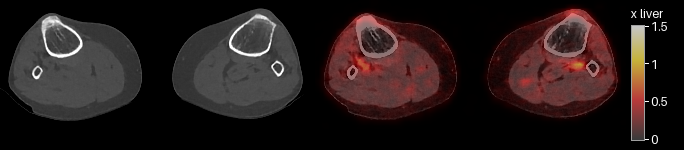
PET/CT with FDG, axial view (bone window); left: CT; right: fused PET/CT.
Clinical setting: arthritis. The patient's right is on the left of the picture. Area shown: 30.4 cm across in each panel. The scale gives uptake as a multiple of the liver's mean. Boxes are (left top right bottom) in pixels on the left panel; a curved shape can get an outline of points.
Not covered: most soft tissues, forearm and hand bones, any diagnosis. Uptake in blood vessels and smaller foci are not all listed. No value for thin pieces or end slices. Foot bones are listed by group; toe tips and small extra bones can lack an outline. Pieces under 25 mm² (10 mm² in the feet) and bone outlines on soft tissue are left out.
Lower legs.
The left fibula is at (272 61 284 77). Right fibula: (33 65 42 78). The left tibia is at (229 13 276 57), mean uptake 0.1 times the liver's. Right tibia, (40 15 82 58), mean uptake 0.1 times the liver's.